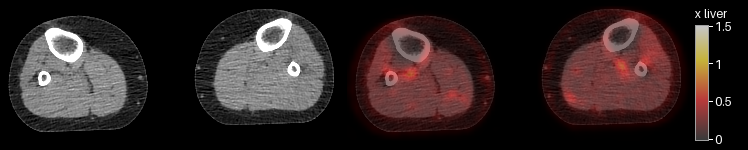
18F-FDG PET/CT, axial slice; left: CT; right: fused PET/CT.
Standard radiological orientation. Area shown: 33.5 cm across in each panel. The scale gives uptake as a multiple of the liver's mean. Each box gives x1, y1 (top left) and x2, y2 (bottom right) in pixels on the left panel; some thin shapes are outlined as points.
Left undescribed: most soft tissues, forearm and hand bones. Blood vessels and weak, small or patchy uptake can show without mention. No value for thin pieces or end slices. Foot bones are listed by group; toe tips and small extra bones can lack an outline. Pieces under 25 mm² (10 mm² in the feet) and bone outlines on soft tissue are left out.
Lower legs.
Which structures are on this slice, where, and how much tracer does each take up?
Structures:
- Left fibula: x1=287 y1=62 x2=299 y2=76
- Right fibula: x1=38 y1=71 x2=50 y2=85
- Left tibia: x1=256 y1=18 x2=291 y2=52; mean uptake 0.1 times the liver's
- Right tibia: x1=45 y1=27 x2=82 y2=62; mean uptake 0.1 times the liver's